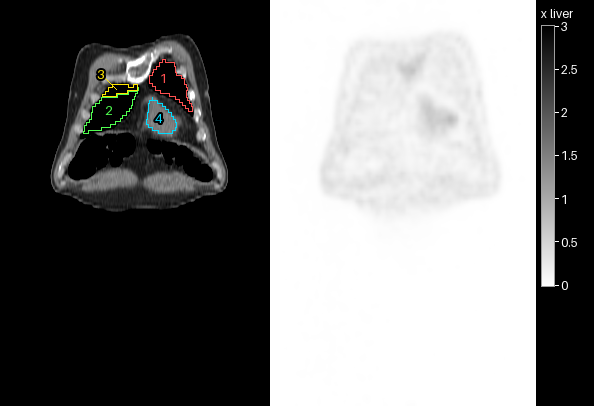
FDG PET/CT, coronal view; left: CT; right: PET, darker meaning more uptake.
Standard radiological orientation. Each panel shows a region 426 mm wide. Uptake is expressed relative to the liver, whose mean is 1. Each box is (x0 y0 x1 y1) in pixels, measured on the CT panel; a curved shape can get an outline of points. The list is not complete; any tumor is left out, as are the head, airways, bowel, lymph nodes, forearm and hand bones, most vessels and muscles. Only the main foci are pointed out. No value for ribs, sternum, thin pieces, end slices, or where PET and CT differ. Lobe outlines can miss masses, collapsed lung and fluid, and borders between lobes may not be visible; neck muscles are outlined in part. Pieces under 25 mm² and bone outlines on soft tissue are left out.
The plane lies in the front part of the trunk.
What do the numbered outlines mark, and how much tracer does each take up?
1: left upper lobe, mean uptake 0.2 times the liver's
2: right middle lobe, mean uptake 0.2 times the liver's
3: right upper lobe
4: right ventricle, mean uptake 0.6 times the liver's
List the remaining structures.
Sternum: (126 56 153 83)